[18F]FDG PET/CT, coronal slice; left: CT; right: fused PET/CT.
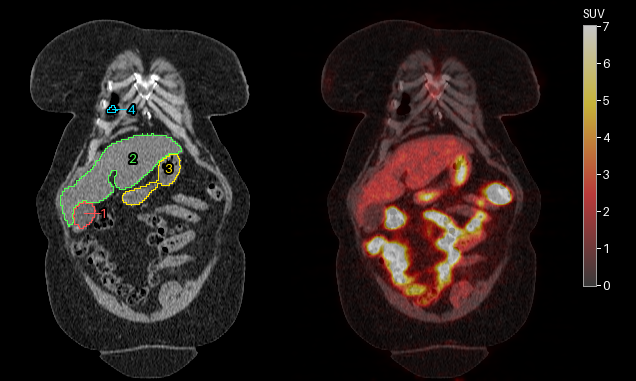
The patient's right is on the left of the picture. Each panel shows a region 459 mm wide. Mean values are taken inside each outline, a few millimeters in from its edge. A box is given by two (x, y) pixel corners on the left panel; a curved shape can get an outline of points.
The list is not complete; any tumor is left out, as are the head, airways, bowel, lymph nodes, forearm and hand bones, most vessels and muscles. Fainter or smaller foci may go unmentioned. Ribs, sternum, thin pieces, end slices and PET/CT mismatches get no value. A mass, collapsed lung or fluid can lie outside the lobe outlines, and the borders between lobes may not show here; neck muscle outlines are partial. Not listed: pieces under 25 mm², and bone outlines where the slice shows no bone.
The plane lies in the front part of the trunk.
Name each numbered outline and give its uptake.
1: gallbladder, SUVmean 0.8, below the liver
2: liver, SUVmean 2.0
3: stomach, SUVmean 4.4; within 1 cm of its outline or inside it: peak above SUV 7, the top of the scale
4: right middle lobe
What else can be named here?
Sternum: (134, 75)-(153, 100)
Right ribs: (107, 83)-(110, 89) and (100, 101)-(104, 106)
There is also increased uptake at (132, 210)-(194, 288), (74, 236)-(133, 294), (192, 182)-(219, 204) and (187, 201)-(191, 205) (brightest of these: peak above SUV 7, the top of the scale), outside the named organs. Uptake is also increased at (93, 206)-(114, 228) (peak above SUV 7, the top of the scale).